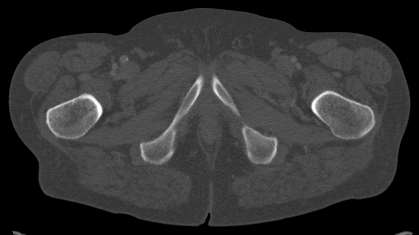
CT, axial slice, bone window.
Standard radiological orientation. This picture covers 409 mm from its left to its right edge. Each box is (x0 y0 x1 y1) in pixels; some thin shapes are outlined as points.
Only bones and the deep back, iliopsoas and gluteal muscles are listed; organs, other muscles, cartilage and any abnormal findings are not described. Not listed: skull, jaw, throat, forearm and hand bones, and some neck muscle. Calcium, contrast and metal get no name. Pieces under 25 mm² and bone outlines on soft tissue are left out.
Pelvis.
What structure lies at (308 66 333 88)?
Left iliopsoas.
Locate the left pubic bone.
Outline 212,70 230,95 237,114 226,109 212,91.
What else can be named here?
Right gluteus maximus: (68 149 188 205)
Right iliopsoas: (86 76 107 95)
Right ischium and pubic bone: outline 200,72 204,75 204,85 193,105 177,122 173,154 160,165 145,162 140,155 140,142 156,138 171,125 181,101
Left gluteus maximus: (235 147 370 206)
Left femur: (310 90 375 139)
Left ischium: (240 124 277 163)
Right femur: (45 93 102 139)